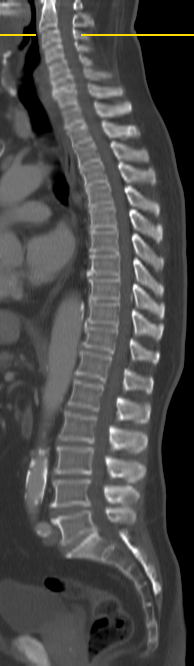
Sagittal CT along the spine; the yellow line, broken over the vertebra, marks the level of the next picture.
The line crosses the C3 vertebral body.
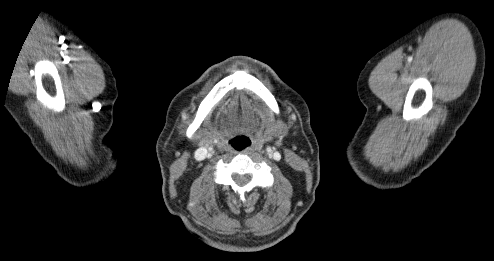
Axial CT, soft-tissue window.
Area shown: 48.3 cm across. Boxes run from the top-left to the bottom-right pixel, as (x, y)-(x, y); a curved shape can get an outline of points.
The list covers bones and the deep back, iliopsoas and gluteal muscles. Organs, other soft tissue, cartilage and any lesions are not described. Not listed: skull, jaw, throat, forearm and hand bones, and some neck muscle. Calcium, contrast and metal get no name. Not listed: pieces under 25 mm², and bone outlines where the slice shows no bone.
Structures:
- C3 vertebra: (215, 155)-(273, 199)
- Left humerus: (403, 77)-(431, 120)
- Right humerus: (31, 59)-(65, 111)